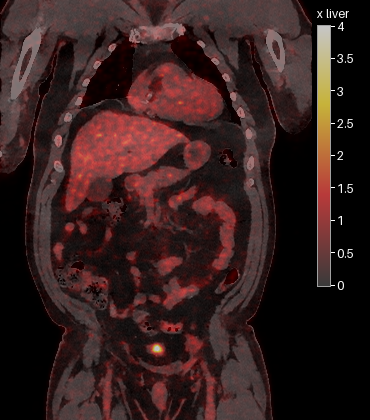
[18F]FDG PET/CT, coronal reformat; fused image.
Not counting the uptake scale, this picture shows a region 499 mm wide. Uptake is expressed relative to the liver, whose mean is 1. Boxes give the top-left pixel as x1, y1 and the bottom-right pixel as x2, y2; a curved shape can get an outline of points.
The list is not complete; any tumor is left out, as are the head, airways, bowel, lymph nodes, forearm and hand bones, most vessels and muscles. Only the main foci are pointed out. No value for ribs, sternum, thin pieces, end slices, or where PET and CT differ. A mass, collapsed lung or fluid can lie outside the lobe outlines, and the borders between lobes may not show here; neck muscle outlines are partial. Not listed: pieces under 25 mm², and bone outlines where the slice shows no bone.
The plane lies in the front part of the trunk.
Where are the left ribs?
At x1=176 y1=24 x2=184 y2=34 and x1=197 y1=40 x2=204 y2=46 and x1=212 y1=57 x2=218 y2=64 and x1=222 y1=74 x2=229 y2=80 and x1=230 y1=92 x2=234 y2=99 and x1=236 y1=107 x2=243 y2=116 and x1=246 y1=129 x2=250 y2=138 and x1=247 y1=156 x2=252 y2=168 and x1=249 y1=179 x2=253 y2=185.
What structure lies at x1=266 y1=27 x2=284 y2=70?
Left humerus, mean uptake 0.3 times the liver's.
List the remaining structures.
Right ribs: x1=129 y1=31 x2=134 y2=40 and x1=108 y1=44 x2=114 y2=50 and x1=93 y1=61 x2=99 y2=68 and x1=82 y1=79 x2=88 y2=85 and x1=76 y1=97 x2=81 y2=104 and x1=63 y1=112 x2=70 y2=121 and x1=54 y1=135 x2=60 y2=145 and x1=53 y1=160 x2=62 y2=170
Left ventricle: x1=188 y1=85 x2=217 y2=114; mean uptake 0.9 times the liver's
Liver: x1=65 y1=111 x2=188 y2=210; here 1.1 times the whole liver's mean
Sternum: x1=135 y1=22 x2=175 y2=40
Right upper lobe: x1=94 y1=44 x2=132 y2=76; mean uptake 0.2 times the liver's
Myocardium: x1=177 y1=79 x2=221 y2=120; mean uptake 0.8 times the liver's
Right atrium: x1=127 y1=77 x2=149 y2=113; mean uptake 0.9 times the liver's
Left iliopsoas: x1=208 y1=310 x2=223 y2=358; mean uptake 0.2 times the liver's
Stomach: x1=183 y1=139 x2=210 y2=168; mean uptake 0.7 times the liver's
Urinary bladder: x1=147 y1=344 x2=165 y2=354; peak above 4 times the liver's mean, the top of the scale
Right humerus: x1=10 y1=24 x2=41 y2=99; mean uptake 0.2 times the liver's
Left upper lobe: outline 187,39 195,41 220,72 228,90 230,104 237,112 239,123 232,119 232,112 219,87 213,81 197,74 173,50 171,45 173,42; mean uptake 0.2 times the liver's
Right ventricle: x1=150 y1=65 x2=191 y2=121; mean uptake 0.8 times the liver's
Pancreas: x1=136 y1=165 x2=189 y2=200; mean uptake 0.7 times the liver's
Gallbladder: x1=86 y1=176 x2=111 y2=200; mean uptake 0.4 times the liver's
Right middle lobe: x1=80 y1=75 x2=130 y2=105; mean uptake 0.2 times the liver's